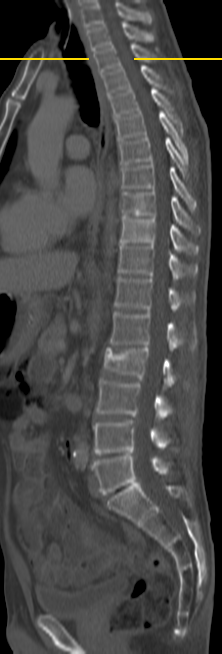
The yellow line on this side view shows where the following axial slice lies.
The line crosses the T3 vertebral body.
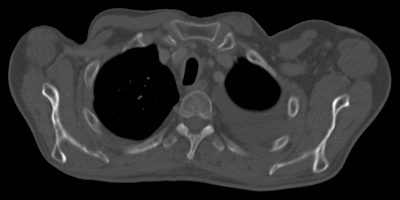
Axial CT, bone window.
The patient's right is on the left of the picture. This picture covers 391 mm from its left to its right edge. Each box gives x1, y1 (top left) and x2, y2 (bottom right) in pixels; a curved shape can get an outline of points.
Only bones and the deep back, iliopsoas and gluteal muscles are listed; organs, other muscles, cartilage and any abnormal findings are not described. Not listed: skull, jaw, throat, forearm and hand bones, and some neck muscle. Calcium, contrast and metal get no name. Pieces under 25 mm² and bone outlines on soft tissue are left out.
The T3 vertebra is at x1=180 y1=91 x2=211 y2=117 and outline 177,128 191,134 199,134 203,129 213,128 213,131 206,134 197,143 193,157 187,157 191,150 191,140 180,133. Part of T4 at x1=163 y1=135 x2=176 y2=147 and x1=214 y1=140 x2=223 y2=150 and x1=177 y1=123 x2=186 y2=130. Left 1st rib: x1=247 y1=51 x2=276 y2=77. Left 2nd rib: x1=288 y1=97 x2=297 y2=117. Left 3rd rib at x1=271 y1=137 x2=288 y2=151. The left 4th rib is at x1=228 y1=141 x2=244 y2=154. Right 1st rib at x1=123 y1=34 x2=146 y2=51. The right 2nd rib is at x1=84 y1=61 x2=99 y2=87. Right 3rd rib at x1=84 y1=109 x2=100 y2=133. Right 4th rib: x1=126 y1=134 x2=162 y2=153. Sternum at x1=166 y1=20 x2=221 y2=40. Left clavicle at x1=218 y1=31 x2=236 y2=49. Right clavicle: x1=164 y1=34 x2=175 y2=43. Left scapula: outline 343,94 348,95 349,104 337,113 335,126 326,142 326,168 313,171 312,160 308,157 301,163 289,163 270,173 274,163 291,159 290,155 312,150 317,145 330,126 333,99. The right scapula is at outline 47,82 59,92 59,114 68,132 93,152 100,151 107,161 66,141 62,143 65,161 52,156 55,133 50,117 51,104 41,92 42,85. The left deep back muscles are at x1=198 y1=140 x2=228 y2=164. Right deep back muscles at x1=157 y1=138 x2=186 y2=162.